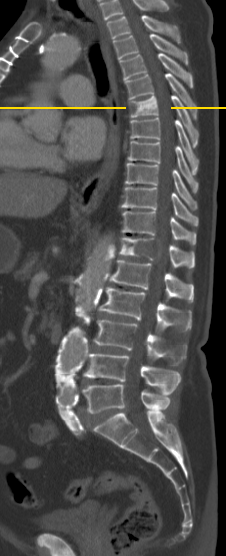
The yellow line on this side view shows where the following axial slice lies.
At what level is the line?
The line runs through the body of T6.
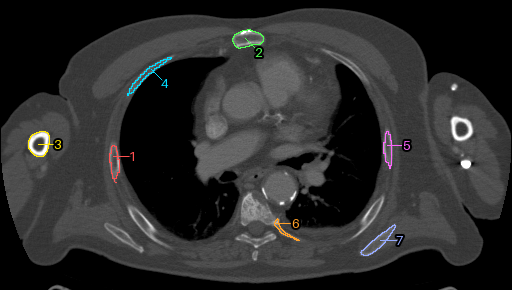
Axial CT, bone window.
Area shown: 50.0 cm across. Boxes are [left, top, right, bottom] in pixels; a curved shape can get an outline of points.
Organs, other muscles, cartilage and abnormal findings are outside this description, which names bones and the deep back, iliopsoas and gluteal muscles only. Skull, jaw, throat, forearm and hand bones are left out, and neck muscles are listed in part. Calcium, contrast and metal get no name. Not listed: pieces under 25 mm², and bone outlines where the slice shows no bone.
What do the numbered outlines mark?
1: right 5th rib
2: sternum
3: right humerus
4: right 4th rib
5: left 5th rib
6: left 7th rib
7: left scapula
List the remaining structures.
Part of T5: [252, 250, 257, 259]
T6 vertebra: [241, 193, 271, 225] and [251, 234, 276, 247] and [235, 234, 243, 238]
Part of T7: [235, 234, 253, 242]
Left 4th rib: [326, 51, 368, 82]
Left 6th rib: outline 380,197 382,197 382,204 370,224 354,238 349,239 360,230 361,219
Right 6th rib: outline 129,206 139,211 151,223 156,230 154,234 156,238 170,246 171,249 154,241 143,232 132,218
Left humerus: [450, 115, 473, 141]
Right scapula: outline 107,222 127,233 142,247 142,251 123,242 108,231 104,226
Left deep back muscles: [261, 242, 303, 261]
Right deep back muscles: [212, 243, 250, 261]